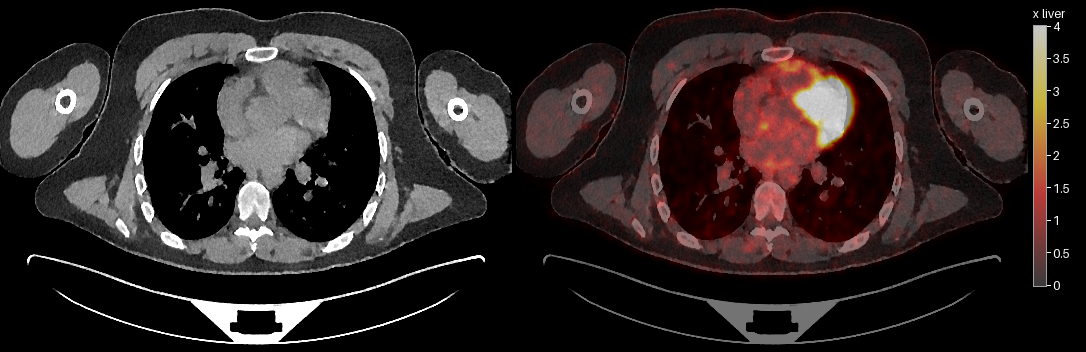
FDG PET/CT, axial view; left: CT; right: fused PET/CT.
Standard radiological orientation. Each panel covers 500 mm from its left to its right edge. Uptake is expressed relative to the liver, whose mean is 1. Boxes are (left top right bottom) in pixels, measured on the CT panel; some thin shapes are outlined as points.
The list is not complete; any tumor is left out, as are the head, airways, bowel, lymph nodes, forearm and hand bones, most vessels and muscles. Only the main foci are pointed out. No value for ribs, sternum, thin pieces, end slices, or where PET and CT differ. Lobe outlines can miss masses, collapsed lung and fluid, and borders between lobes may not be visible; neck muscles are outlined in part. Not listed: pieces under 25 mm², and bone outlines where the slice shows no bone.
Thoracic level.
Left lower lobe, (273 158 372 242), mean uptake 0.3 times the liver's. Right lower lobe (147 169 244 239) and (218 160 225 166): mean uptake 0.3 times the liver's. Right middle lobe, (164 72 225 174), mean uptake 0.3 times the liver's. The left upper lobe is at (304 61 380 191), mean uptake 0.3 times the liver's. Right upper lobe outline 215,63 229,65 228,70 212,74 206,80 194,110 181,117 177,127 166,135 163,163 168,176 146,180 143,141 159,95 179,75: mean uptake 0.2 times the liver's. Myocardium, (281 84 331 137), over 4 x liver, where the scale ends. Left atrium, (234 125 303 166), mean uptake 0.9 times the liver's. Right atrium (217 84 245 132): mean uptake 0.8 times the liver's. Left ventricle: (281 107 290 118). Right ventricle, (255 62 305 98), mean uptake 1.2 times the liver's. The aorta is at (245 97 277 128) and (262 166 284 188), mean uptake 1.0 times the liver's. The left deep back muscles are at (258 236 296 255), mean uptake 0.4 times the liver's. Right deep back muscles (211 236 250 255): mean uptake 0.6 times the liver's. The left humerus is at (448 97 469 120), mean uptake 0.1 times the liver's. The right humerus is at (55 89 76 113), mean uptake 0.2 times the liver's. The right scapula is at (118 221 128 232). The sternum is at (245 47 277 61). Vertebra (238 183 269 220) and (235 229 271 242): mean uptake 1.0 times the liver's. The right ribs are at (151 78 171 108) and (134 133 142 163) and (135 173 145 194) and (141 201 153 221) and (160 232 183 248). Left ribs at (349 69 373 98) and (378 130 387 158) and (377 172 385 194) and (365 201 377 223) and (324 232 353 252).